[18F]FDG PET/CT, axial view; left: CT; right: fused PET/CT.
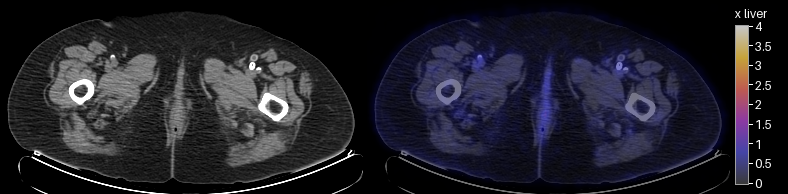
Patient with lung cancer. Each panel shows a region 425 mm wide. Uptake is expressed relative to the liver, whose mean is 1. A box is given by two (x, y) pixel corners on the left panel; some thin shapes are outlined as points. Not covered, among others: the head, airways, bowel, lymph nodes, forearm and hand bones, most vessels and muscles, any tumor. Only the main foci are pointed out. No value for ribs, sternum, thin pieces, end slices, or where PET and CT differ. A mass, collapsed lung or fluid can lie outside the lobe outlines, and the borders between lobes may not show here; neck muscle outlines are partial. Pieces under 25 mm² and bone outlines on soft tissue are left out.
Level of the upper thighs, below the pelvic bones.
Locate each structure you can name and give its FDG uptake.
On this slice:
Left gluteus maximus: (230, 130)-(290, 164); mean uptake 0.2 times the liver's
Right gluteus maximus: (64, 118)-(113, 152); mean uptake 0.2 times the liver's
Left femur: (258, 93)-(287, 120); mean uptake 0.3 times the liver's
Right femur: (69, 79)-(93, 104); mean uptake 0.3 times the liver's